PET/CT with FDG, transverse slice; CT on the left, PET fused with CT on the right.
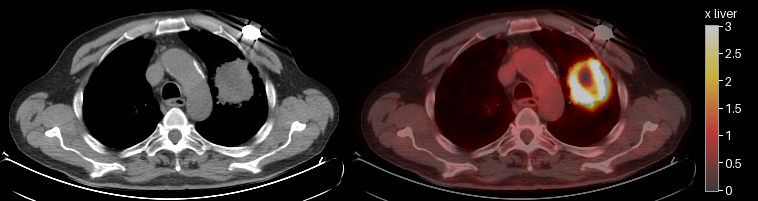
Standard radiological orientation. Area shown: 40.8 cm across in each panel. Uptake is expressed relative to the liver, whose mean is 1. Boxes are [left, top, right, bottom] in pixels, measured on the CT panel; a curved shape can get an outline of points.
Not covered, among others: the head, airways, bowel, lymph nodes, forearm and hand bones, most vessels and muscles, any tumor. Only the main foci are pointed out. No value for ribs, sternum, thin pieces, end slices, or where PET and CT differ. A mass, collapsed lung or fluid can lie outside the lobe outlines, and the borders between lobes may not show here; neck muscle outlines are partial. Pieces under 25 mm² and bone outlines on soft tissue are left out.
Chest.
The left lower lobe is at [196, 120, 259, 146], mean uptake 0.3 times the liver's. Right lower lobe at outline 159,120 153,132 141,141 127,147 111,146 133,130 148,122. The left upper lobe is at outline 189,30 198,33 208,31 226,39 243,56 225,61 216,67 214,85 217,88 217,104 240,111 253,102 260,89 260,82 252,66 255,67 266,97 266,114 260,127 225,124 207,119 214,110 215,103 207,78 209,70 201,56 180,37 180,33, mean uptake 0.3 times the liver's. Right upper lobe [83, 39, 161, 146]: mean uptake 0.2 times the liver's. The aorta is at [162, 48, 211, 120], mean uptake 0.8 times the liver's. The left deep back muscles are at [181, 151, 205, 167], mean uptake 0.4 times the liver's. Right deep back muscles [145, 151, 172, 168]: mean uptake 0.3 times the liver's. Left scapula at outline 294,122 301,123 304,127 292,132 288,144 283,149 263,157 257,165 257,171 244,167 230,168 232,163 252,161 283,145 288,140. Right scapula: outline 54,127 59,129 62,142 66,147 86,155 87,158 97,162 116,162 120,164 123,169 114,168 100,175 93,176 94,167 90,161 79,156 77,152 64,148 58,137 46,134 48,130. Sternum at [156, 18, 188, 34]. Vertebrae (parts of two levels): [164, 108, 186, 125] and [146, 125, 204, 155] and [176, 160, 179, 170]. The right ribs are at [100, 35, 130, 61] and [74, 93, 82, 117] and outline 159,124 164,129 162,135 159,134 153,138 145,148 127,155 129,152 126,151 127,149 146,140 and [85, 135, 103, 152]. The left ribs are at [215, 27, 241, 49] and [266, 82, 274, 106] and [256, 123, 271, 142] and outline 190,125 210,143 227,148 244,148 244,151 248,153 232,156 213,147 205,147 191,136 188,129.
Increased uptake in the chest, left of the midline, next to the left upper lobe covers [215, 57, 259, 110] (peak above 3 times the liver's mean, the top of the scale).